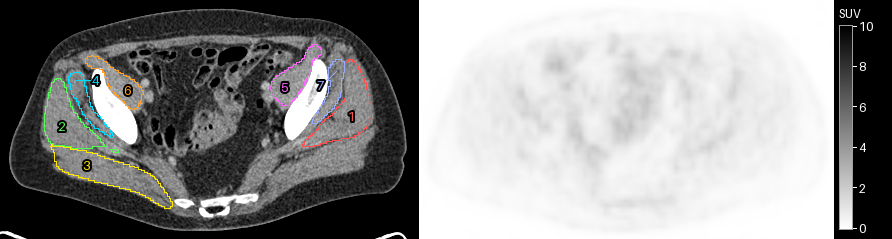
FDG PET/CT, transverse slice; CT on the left, PET in inverted gray scale on the right.
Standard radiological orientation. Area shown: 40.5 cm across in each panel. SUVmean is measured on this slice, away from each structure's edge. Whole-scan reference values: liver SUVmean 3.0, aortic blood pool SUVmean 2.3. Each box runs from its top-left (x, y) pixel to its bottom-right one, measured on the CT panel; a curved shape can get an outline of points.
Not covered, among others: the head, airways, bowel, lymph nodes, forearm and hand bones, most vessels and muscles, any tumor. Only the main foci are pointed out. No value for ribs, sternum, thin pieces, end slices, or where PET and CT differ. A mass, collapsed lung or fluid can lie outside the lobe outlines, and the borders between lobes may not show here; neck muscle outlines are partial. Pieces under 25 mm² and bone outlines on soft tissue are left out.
The slice passes through the pelvis.
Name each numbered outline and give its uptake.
1: left gluteus medius, SUVmean about 0.7
2: right gluteus medius, SUVmean about 0.7
3: right gluteus maximus, SUVmean about 0.6
4: right gluteus minimus, SUVmean about 0.8
5: left iliopsoas, SUVmean about 0.7
6: right iliopsoas, SUVmean about 0.7
7: left gluteus minimus, SUVmean about 0.8
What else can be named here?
Left external iliac artery: (262, 81) to (269, 89)
Right external iliac artery: (141, 79) to (149, 86)
Left external iliac vein: (262, 90) to (272, 103)
Right external iliac vein: (144, 89) to (154, 101)
Left gluteus maximus: outline (361, 135) (366, 136) (366, 151) (360, 165) (305, 178) (269, 202) (262, 198) (271, 176) (288, 162); SUVmean about 0.6
Left ilium: (285, 59) to (326, 138); SUVmean about 1.1
Right ilium: (91, 69) to (137, 143); SUVmean about 1.3
Sacrum: (199, 193) to (257, 215) and (175, 199) to (192, 208)